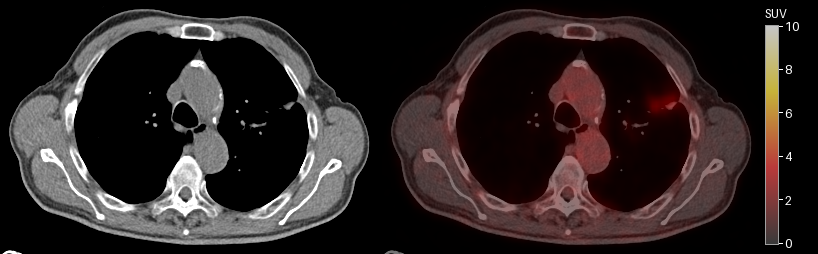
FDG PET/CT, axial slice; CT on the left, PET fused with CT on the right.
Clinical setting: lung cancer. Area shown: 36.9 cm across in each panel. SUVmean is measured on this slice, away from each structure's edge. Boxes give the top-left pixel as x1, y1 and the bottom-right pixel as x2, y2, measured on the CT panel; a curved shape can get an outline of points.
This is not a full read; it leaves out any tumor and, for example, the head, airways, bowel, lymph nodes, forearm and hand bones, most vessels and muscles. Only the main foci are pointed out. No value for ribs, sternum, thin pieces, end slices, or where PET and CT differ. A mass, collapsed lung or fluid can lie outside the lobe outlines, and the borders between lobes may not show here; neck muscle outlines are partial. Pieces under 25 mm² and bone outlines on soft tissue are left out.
Chest.
Anatomy and uptake:
Left lower lobe: x1=206 y1=141 x2=305 y2=211; SUVmean 0.4
Right lower lobe: outline 169,172 166,175 162,191 155,197 134,203 123,200 129,196 146,192
Left upper lobe: x1=201 y1=39 x2=308 y2=151; SUVmean 0.4
Right upper lobe: x1=75 y1=33 x2=197 y2=198; SUVmean 0.3
Aorta: x1=183 y1=67 x2=222 y2=115 and x1=195 y1=133 x2=228 y2=172; SUVmean 1.7
Left deep back muscles: x1=189 y1=212 x2=217 y2=229; SUVmean 1.0
Right deep back muscles: x1=155 y1=210 x2=180 y2=228; SUVmean 1.0
Left scapula: outline 332,159 340,161 340,166 324,174 309,198 283,223 280,223 286,214 312,191 320,172
Right scapula: outline 43,149 50,149 54,153 75,189 92,202 103,218 97,217 93,206 72,189 64,171 56,163 43,160 41,156
Sternum: x1=180 y1=23 x2=214 y2=40
Vertebrae (parts of two levels): x1=176 y1=156 x2=195 y2=164 and x1=152 y1=165 x2=215 y2=217 and x1=196 y1=168 x2=200 y2=177; SUVmean 1.1
Right ribs: x1=75 y1=53 x2=102 y2=92 and x1=66 y1=101 x2=75 y2=131 and x1=70 y1=150 x2=86 y2=180 and x1=165 y1=184 x2=168 y2=192 and x1=98 y1=195 x2=134 y2=211
Left ribs: x1=286 y1=65 x2=305 y2=97 and x1=307 y1=113 x2=316 y2=138 and x1=300 y1=153 x2=312 y2=181 and x1=201 y1=183 x2=208 y2=197 and x1=249 y1=195 x2=288 y2=218